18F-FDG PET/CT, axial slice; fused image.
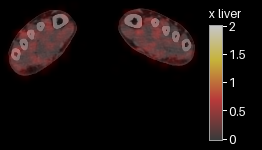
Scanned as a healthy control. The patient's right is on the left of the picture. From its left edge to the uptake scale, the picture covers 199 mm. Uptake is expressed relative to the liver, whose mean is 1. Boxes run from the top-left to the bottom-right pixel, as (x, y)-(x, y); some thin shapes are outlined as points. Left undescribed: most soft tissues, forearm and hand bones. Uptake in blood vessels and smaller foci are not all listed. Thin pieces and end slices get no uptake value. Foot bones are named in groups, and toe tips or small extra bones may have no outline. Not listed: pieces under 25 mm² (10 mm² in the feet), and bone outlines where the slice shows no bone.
The slice passes through the ankles or feet.
Left metatarsals: (124, 14)-(141, 28) and (162, 25)-(179, 41) and (181, 39)-(190, 50) and (151, 18)-(159, 26). Right metatarsals: (12, 29)-(34, 60) and (52, 14)-(68, 28) and (36, 22)-(44, 30).